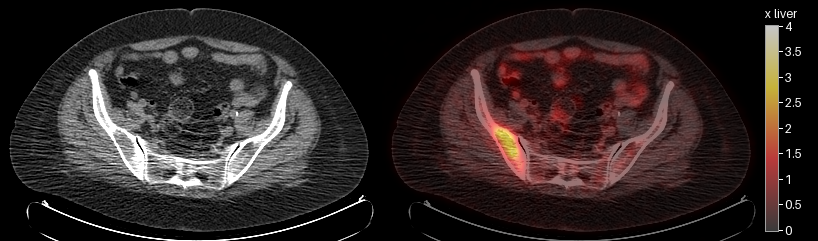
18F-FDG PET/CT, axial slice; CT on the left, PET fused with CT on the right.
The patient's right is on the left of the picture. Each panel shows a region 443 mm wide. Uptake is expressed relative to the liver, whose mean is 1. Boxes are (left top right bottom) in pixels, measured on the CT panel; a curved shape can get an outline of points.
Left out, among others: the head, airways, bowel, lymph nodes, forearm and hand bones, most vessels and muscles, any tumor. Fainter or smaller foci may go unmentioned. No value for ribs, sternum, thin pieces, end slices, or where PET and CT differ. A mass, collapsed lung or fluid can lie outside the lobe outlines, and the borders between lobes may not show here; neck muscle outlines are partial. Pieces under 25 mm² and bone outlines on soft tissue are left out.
The slice passes through the pelvis.
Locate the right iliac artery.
At (139 100 145 105).
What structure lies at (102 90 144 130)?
Right iliopsoas, mean uptake 0.5 times the liver's.
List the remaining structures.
Right gluteus medius: outline 72,87 78,92 77,111 80,120 96,138 119,156 121,166 112,165 70,144 62,136 59,125 60,108 66,92; mean uptake 0.4 times the liver's
Right gluteus minimus: outline 84,80 88,82 93,115 105,132 107,142 89,127 83,117 80,84; mean uptake 0.4 times the liver's
Left deep back muscles: (190 188 211 197)
Left gluteus minimus: outline 291,91 297,92 301,97 294,124 283,138 271,145 271,140 283,126 286,100; mean uptake 0.3 times the liver's
Left gluteus maximus: outline 296,162 302,162 304,168 290,182 258,188 238,196 228,195 232,189 250,179; mean uptake 0.3 times the liver's
Left ilium: outline 286,82 290,82 291,86 286,96 281,129 263,146 247,169 228,183 227,167 236,146 262,134 271,125; mean uptake 0.6 times the liver's
Right ilium: outline 91,69 96,72 102,103 108,117 135,138 142,152 142,179 125,164 113,140 95,115 93,87 89,75; mean uptake 1.1 times the liver's away from the focus
Left iliac artery: (230 110 237 117)
Left iliac vein: (223 127 233 136)
Left gluteus medius: outline 303,98 311,103 317,120 317,129 308,148 293,158 251,173 255,162 297,127 299,106; mean uptake 0.3 times the liver's
Right deep back muscles: (156 183 179 195)
Right gluteus maximus: outline 67,148 84,153 122,176 136,179 141,187 129,189 77,171 64,159 63,153; mean uptake 0.3 times the liver's
Right iliac vein: (146 115 153 123)
Sacrum: (138 139 235 188); mean uptake 0.6 times the liver's
Left iliopsoas: outline 279,91 280,99 268,128 258,136 241,135 234,126 234,116 246,110 252,113 257,122 261,120 270,113; mean uptake 0.3 times the liver's
Focal uptake in the right ilium, at (113 128 136 158): peak uptake 3.0 times the liver's mean.